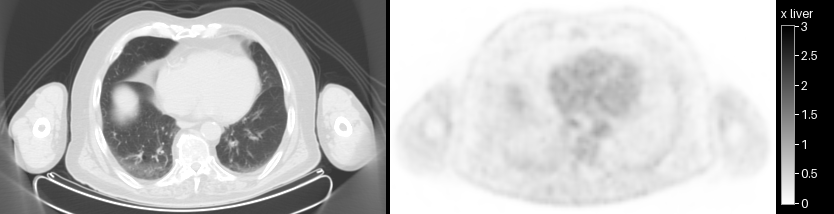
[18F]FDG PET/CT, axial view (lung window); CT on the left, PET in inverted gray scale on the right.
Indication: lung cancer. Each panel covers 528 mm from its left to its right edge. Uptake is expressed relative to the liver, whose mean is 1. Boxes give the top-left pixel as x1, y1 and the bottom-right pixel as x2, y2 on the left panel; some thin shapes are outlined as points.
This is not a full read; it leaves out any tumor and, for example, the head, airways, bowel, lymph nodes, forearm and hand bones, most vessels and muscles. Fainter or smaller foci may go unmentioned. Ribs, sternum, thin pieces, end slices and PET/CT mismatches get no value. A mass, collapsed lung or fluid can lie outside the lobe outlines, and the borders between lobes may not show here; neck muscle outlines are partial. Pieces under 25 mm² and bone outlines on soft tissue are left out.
Lower chest and upper abdomen.
The liver is at x1=119 y1=92 x2=132 y2=111. Lower lobe of the left lung, x1=216 y1=86 x2=286 y2=172, about 0.3 x liver. Lower lobe of the right lung x1=100 y1=80 x2=179 y2=180: about 0.4 x liver. Middle lobe of the right lung x1=102 y1=36 x2=177 y2=88: about 0.2 x liver. Upper lobe of the left lung x1=241 y1=39 x2=282 y2=93: about 0.2 x liver. The heart muscle is at outline 236,57 245,58 253,64 257,72 258,85 248,110 239,118 226,121 219,118 217,114 234,113 244,104 252,84 249,68 244,63 233,63 202,93 201,97 198,89 219,65, about 0.6 x liver. Left atrium x1=193 y1=99 x2=215 y2=117: about 0.6 x liver. Right atrium, x1=156 y1=66 x2=197 y2=113, about 0.8 x liver. Left ventricle x1=202 y1=63 x2=251 y2=114: about 0.8 x liver. Right ventricle x1=177 y1=50 x2=232 y2=91: about 0.8 x liver. The aorta is at x1=200 y1=121 x2=221 y2=139, about 0.9 x liver. The IVC is at x1=179 y1=110 x2=187 y2=115. Left paraspinal muscles x1=200 y1=178 x2=234 y2=192: about 0.3 x liver. The right paraspinal muscles are at x1=160 y1=180 x2=192 y2=194, about 0.4 x liver. Left humerus, x1=335 y1=117 x2=351 y2=136, about 0.2 x liver. Right humerus, x1=33 y1=118 x2=50 y2=137, about 0.2 x liver. The sternum is at x1=176 y1=27 x2=195 y2=38. Vertebrae (parts of two levels) x1=175 y1=136 x2=208 y2=183 and x1=194 y1=178 x2=199 y2=188: about 0.6 x liver. Right ribs: x1=110 y1=48 x2=119 y2=61 and x1=93 y1=81 x2=100 y2=107 and x1=96 y1=128 x2=106 y2=153 and outline 177,160 181,165 172,177 170,183 159,185 158,183 173,170 and x1=119 y1=173 x2=141 y2=187. Left ribs at x1=279 y1=68 x2=289 y2=92 and x1=287 y1=109 x2=294 y2=133 and outline 279,152 281,152 281,155 275,165 263,177 258,178 271,160 and outline 210,157 213,158 215,163 222,170 234,178 220,178 219,174 209,163.